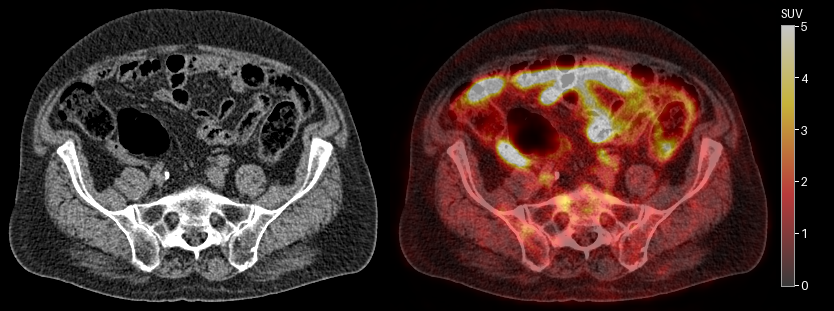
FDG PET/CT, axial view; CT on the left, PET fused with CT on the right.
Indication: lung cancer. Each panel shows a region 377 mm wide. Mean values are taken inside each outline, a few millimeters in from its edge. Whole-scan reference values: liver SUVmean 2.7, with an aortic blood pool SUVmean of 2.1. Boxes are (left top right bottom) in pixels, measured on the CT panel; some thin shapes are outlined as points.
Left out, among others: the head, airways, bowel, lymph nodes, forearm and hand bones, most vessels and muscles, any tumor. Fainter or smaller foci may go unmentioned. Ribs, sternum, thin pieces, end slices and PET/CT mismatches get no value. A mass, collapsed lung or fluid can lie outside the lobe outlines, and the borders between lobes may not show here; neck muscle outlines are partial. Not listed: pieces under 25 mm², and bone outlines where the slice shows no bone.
The slice passes through the pelvis.
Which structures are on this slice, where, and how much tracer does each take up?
Left iliac artery: (217 154 230 167). Right iliac artery at (150 163 163 179). Left iliac vein, (207 166 226 187), SUVmean about 1.9, below the liver. The right iliac vein is at (153 174 164 185). Left deep back muscles (202 251 229 278): SUVmean about 0.6. Right deep back muscles, (160 252 190 276), SUVmean about 0.7. Left gluteus maximus, (260 246 315 274), SUVmean about 0.7. Right gluteus maximus (67 246 132 281): SUVmean about 0.6. Left gluteus medius, (264 163 340 250), SUVmean about 1.0. Right gluteus medius, outline 50,169 77,203 126,237 127,245 121,253 103,250 54,224 43,188 45,174, SUVmean about 1.0. The right gluteus minimus is at (60 165 76 196). Left iliacus, outline 305,146 309,151 309,161 303,185 275,204 260,204 260,195 271,186 290,181, SUVmean about 0.7. Left psoas (236 165 264 193): SUVmean about 1.2. Right iliopsoas, (80 160 149 208), SUVmean about 1.1. The left ilium is at outline 313,135 330,145 323,171 306,193 290,202 266,226 256,246 256,261 239,270 228,259 233,235 253,219 256,206 278,208 304,185, SUVmean about 1.4. The right ilium is at outline 67,140 73,142 82,181 97,202 113,211 133,205 136,222 155,238 158,265 150,270 142,270 136,265 124,231 112,217 80,196 67,165 57,153, SUVmean about 1.6. Sacrum (134 186 253 258): SUVmean about 1.7.
Further areas of uptake in the abdomen or pelvis: (126 66 242 142), (77 78 113 101), (108 142 136 166) and (272 143 281 151); highest among them: peak over SUV 5, where the scale ends.